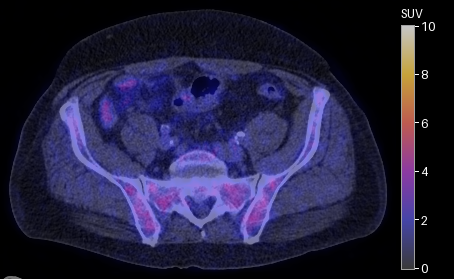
18F-FDG PET/CT, axial view; fused image.
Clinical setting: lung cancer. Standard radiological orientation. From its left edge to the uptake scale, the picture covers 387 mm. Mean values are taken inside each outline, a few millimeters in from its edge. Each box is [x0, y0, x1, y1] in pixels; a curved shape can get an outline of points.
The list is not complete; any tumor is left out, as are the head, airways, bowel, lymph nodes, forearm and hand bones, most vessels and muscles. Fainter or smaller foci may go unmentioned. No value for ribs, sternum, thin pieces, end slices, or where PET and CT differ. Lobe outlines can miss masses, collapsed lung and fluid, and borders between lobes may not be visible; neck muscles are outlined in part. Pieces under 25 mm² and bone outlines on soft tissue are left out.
Pelvis.
On this slice:
Left iliac artery: [235, 132, 244, 142]
Right iliac artery: [160, 124, 168, 132]
Left iliac vein: [215, 143, 244, 162]; SUVmean 1.7
Right iliac vein: [158, 135, 170, 149]
Left deep back muscles: [208, 218, 236, 242]; SUVmean 1.1
Right deep back muscles: [163, 218, 196, 242]; SUVmean 0.9
Left gluteus maximus: [269, 207, 344, 239]; SUVmean 0.7
Right gluteus maximus: [71, 213, 133, 240]; SUVmean 0.6
Left gluteus medius: [274, 113, 351, 216]; SUVmean 1.1
Right gluteus medius: [43, 147, 131, 219]; SUVmean 1.1
Left gluteus minimus: outline 328,103 331,106 331,116 324,151 316,162 309,163 319,146 323,110
Right gluteus minimus: [60, 126, 70, 149]
Left iliopsoas: [243, 95, 313, 171]; SUVmean 1.1
Right iliopsoas: [85, 115, 157, 174]; SUVmean 1.1
Left ilium: outline 315,87 328,92 319,124 318,145 310,159 277,189 268,210 268,219 256,242 245,242 242,221 257,194 258,181 262,175 274,175 290,166 305,145; SUVmean 2.7
Right ilium: outline 69,98 77,101 85,143 91,156 115,175 141,177 142,194 159,223 153,246 143,242 131,206 120,187 85,165 75,154 68,124 60,116 61,106; SUVmean 2.6
Sacrum: [142, 173, 257, 228]; SUVmean 2.6
Vertebra: [171, 150, 225, 169]; SUVmean 2.4